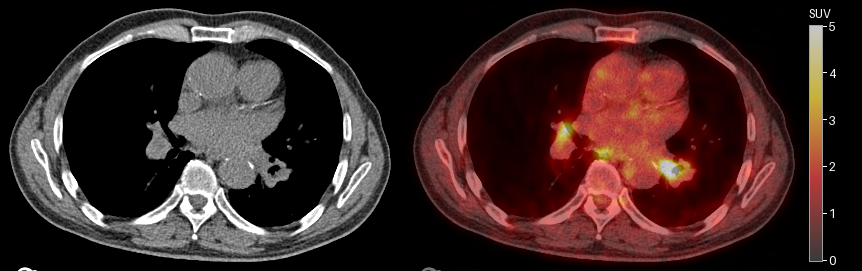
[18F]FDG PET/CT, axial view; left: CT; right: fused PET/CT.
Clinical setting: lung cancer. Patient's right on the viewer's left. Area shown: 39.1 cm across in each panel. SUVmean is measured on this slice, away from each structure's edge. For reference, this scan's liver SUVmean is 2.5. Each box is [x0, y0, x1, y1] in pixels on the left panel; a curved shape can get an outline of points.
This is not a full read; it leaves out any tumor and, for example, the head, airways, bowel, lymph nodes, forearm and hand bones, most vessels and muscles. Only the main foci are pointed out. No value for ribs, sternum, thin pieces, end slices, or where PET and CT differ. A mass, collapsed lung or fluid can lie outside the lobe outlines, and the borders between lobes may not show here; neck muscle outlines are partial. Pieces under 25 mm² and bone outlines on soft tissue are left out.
The slice passes through the chest.
Anatomy and uptake:
Left lower lobe: [229, 163, 335, 227]; SUVmean about 0.8, well below the liver
Right lower lobe: [66, 135, 193, 216]; SUVmean about 0.5, well below the liver
Right middle lobe: [63, 48, 184, 150]; SUVmean about 0.4, well below the liver
Left upper lobe: [248, 40, 342, 170]; SUVmean about 0.5, well below the liver
Right upper lobe: [122, 40, 211, 70] and [63, 122, 88, 148]; SUVmean about 0.4, well below the liver
Left atrium: [191, 111, 258, 150]; SUVmean about 1.8, below the liver
Aorta: [188, 55, 235, 101] and [219, 157, 255, 188]; SUVmean about 1.9, below the liver
Main pulmonary artery: [240, 63, 276, 99]; SUVmean about 1.7, below the liver
Left deep back muscles: [202, 219, 248, 245]; SUVmean about 1.1
Right deep back muscles: [146, 217, 188, 241]; SUVmean about 1.0
Left scapula: outline 365,163 370,164 367,172 343,203 338,206 339,198 352,176
Right scapula: outline 35,139 46,155 51,179 60,196 53,191 44,167 34,154 31,142
Sternum: [191, 26, 233, 41]
Vertebrae (parts of two levels): [188, 160, 201, 164] and [183, 188, 205, 194] and [203, 195, 215, 210] and [180, 197, 191, 208] and [182, 209, 213, 230]
Right ribs: [82, 42, 121, 68] and [54, 119, 61, 153] and [63, 172, 78, 196] and outline 177,186 181,191 180,199 162,218 151,222 137,222 140,217 163,205 and [83, 205, 105, 225]
Left ribs: [292, 42, 332, 71] and [343, 114, 350, 141] and [333, 162, 345, 193] and outline 220,189 230,207 242,219 262,231 248,231 233,223 216,203 215,197 and [291, 206, 322, 235]
Focal uptake in the chest, left of the midline, next to the aorta, at [255, 160, 277, 178]: peak over SUV 5, where the scale ends. Focal uptake in the chest, right of the midline, next to the right middle lobe, at [156, 124, 167, 140]: peak over SUV 5, where the scale ends.